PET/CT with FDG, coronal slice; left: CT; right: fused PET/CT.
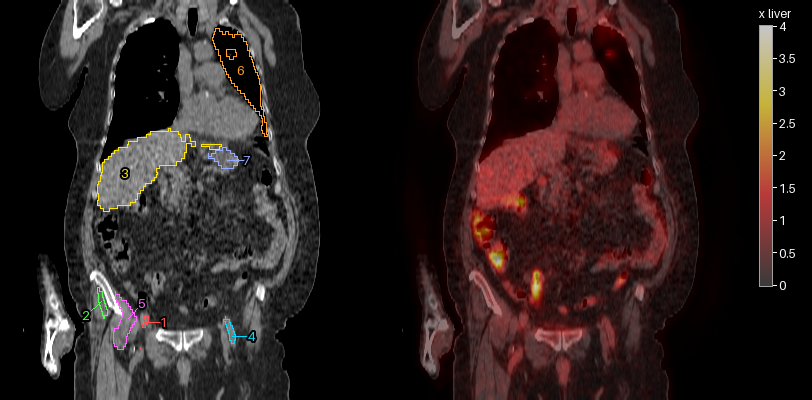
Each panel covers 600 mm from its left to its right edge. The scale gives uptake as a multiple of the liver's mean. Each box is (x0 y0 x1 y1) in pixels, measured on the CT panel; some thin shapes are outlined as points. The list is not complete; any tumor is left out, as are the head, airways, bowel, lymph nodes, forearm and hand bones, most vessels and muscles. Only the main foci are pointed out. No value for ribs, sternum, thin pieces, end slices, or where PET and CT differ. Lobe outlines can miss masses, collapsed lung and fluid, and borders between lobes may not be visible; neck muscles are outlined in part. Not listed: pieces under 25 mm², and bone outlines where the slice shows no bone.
The plane lies in the middle of the trunk.
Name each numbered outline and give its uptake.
1: right external iliac or femoral vein
2: right gluteus minimus
3: liver, mean uptake on this slice 1.0 times the whole liver's mean
4: left external iliac or femoral artery
5: right iliopsoas, mean uptake 0.5 times the liver's
6: left upper lobe, mean uptake 0.2 times the liver's
7: stomach, mean uptake 0.9 times the liver's
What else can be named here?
Right lower lobe: outline 114,103 123,103 124,106 129,106 130,109 137,109 138,112 152,112 153,116 167,116 172,121 166,127 146,130 145,133 140,133 139,136 125,136 124,140 121,140 118,146 114,146 109,155 105,155 101,161 101,156 108,140 108,131 113,121; mean uptake 0.2 times the liver's
Right middle lobe: (115 81 178 118); mean uptake 0.2 times the liver's
Right upper lobe: (115 22 178 86); mean uptake 0.2 times the liver's
Pancreas: (167 178 189 211) and (207 166 230 174); mean uptake 0.7 times the liver's
Left thyroid lobe: (198 0 208 21); mean uptake 0.7 times the liver's
Right thyroid lobe: (177 6 186 18)
Myocardium: outline 219,97 238,97 239,100 247,103 253,109 258,121 255,130 249,136 242,136 241,140 228,140 227,136 216,136 215,133 212,133 207,116 211,116 221,130 228,131 229,134 241,134 242,131 248,131 253,124 252,116 247,108 239,105 238,102 219,105; mean uptake 0.6 times the liver's
Right atrium: (179 97 206 130); mean uptake 0.8 times the liver's
Left ventricle: (208 103 252 133); mean uptake 0.8 times the liver's
Right ventricle: (202 122 211 133)
Aorta: (194 41 213 61) and (198 91 209 105); mean uptake 0.8 times the liver's
Right external iliac or femoral artery: (140 312 145 318)
Left femoral vein: (221 328 228 346)
Inferior vena cava: (173 122 186 140)
Portal and splenic vein: (163 166 189 177) and (205 175 213 180); mean uptake 0.7 times the liver's
Pulmonary artery: (193 62 224 90); mean uptake 0.8 times the liver's
Left iliopsoas: (244 300 252 321)
Left pubic bone: (183 328 202 349); mean uptake 0.8 times the liver's
Left ilium: (256 284 264 299)
Right ilium: outline 92,272 100,272 103,275 115,302 119,306 121,315 118,315 118,312 108,305 100,284 96,283 95,280 91,280 90,275; mean uptake 0.7 times the liver's
Right pubic bone: (157 328 181 349); mean uptake 0.8 times the liver's
Left clavicle: (231 0 237 2)
Right humerus: (73 0 102 40); mean uptake 0.2 times the liver's
Right scapula: (110 0 121 5)
Right ribs: (144 19 154 24) and (111 75 114 80) and (111 91 114 96) and (108 112 111 124) and (102 137 106 146) and (97 162 99 171)
Left ribs: (220 19 228 24) and (250 50 253 55) and (261 87 264 93) and (263 103 267 111) and (267 128 271 140) and (274 156 280 171)
Further areas of uptake in the abdomen or pelvis: (153 272 161 299), (110 250 124 268), (95 228 108 236), (137 197 145 205) and (95 216 101 224); brightest of these: peak above 4 times the liver's mean, the top of the scale.